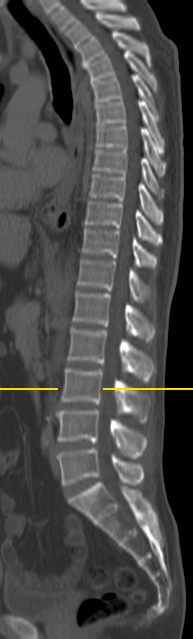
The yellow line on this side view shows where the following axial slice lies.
The line runs through the body of L3.
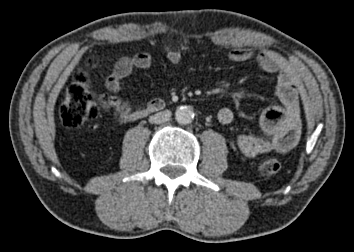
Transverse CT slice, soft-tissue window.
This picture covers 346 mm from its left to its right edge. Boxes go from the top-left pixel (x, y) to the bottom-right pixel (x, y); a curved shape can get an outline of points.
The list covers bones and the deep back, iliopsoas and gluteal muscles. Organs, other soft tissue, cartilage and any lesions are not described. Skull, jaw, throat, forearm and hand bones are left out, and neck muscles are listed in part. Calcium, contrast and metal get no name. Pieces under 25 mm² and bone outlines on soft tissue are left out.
L3 at outline (166, 127) (182, 128) (193, 134) (199, 145) (196, 172) (217, 189) (190, 180) (188, 184) (178, 184) (169, 200) (166, 185) (158, 184) (154, 177) (130, 178) (150, 169) (150, 141). The left rib 11 is at (307, 138) to (314, 152). The right rib 12 is at (52, 168) to (59, 175). Left paraspinal muscles at (175, 188) to (245, 230). The right paraspinal muscles are at (100, 185) to (165, 226). Left psoas muscle at (200, 131) to (225, 175). Right psoas muscle: (121, 127) to (148, 169).